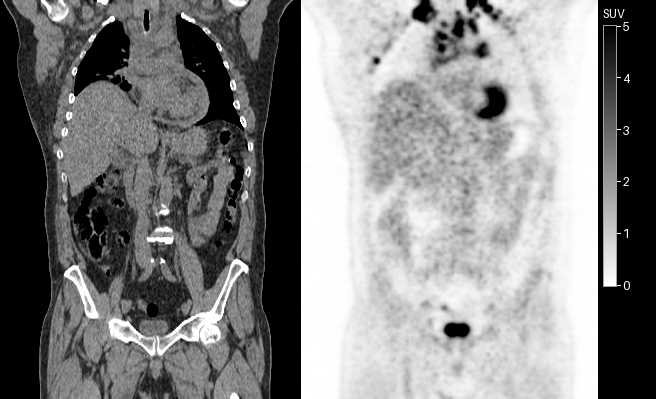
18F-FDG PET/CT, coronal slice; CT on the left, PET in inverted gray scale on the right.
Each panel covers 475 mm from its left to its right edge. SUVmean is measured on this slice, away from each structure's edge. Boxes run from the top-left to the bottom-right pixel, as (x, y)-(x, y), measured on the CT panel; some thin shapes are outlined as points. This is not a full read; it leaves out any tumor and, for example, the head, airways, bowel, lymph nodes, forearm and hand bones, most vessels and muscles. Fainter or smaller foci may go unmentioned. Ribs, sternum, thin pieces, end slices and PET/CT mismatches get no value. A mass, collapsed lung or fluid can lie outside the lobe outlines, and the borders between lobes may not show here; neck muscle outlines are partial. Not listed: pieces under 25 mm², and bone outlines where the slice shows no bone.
The plane lies in the middle of the trunk.
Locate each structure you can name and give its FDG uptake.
Structures:
Bladder: (139, 320)-(167, 334); peak above the display maximum of SUV 5
Gallbladder: (112, 157)-(118, 164)
Liver: (63, 82)-(158, 196); mean SUV 1.9
Lower lobe of the left lung: (198, 99)-(242, 128); mean SUV 0.4, well below the liver
Middle lobe of the right lung: (74, 67)-(114, 95) and (121, 82)-(129, 89) and (113, 75)-(119, 81); mean SUV 0.4, well below the liver
Upper lobe of the left lung: (177, 17)-(232, 100); mean SUV 0.6 away from the focus, well below the liver
Upper lobe of the right lung: (79, 22)-(128, 68); mean SUV 0.5, well below the liver
Pancreas: (185, 155)-(197, 164)
Stomach with its contents: (168, 127)-(206, 156); mean SUV 1.9, similar to the liver
Left lobe of the thyroid: (155, 0)-(157, 10)
Right lobe of the thyroid: (133, 0)-(142, 16)
Heart muscle: (169, 82)-(207, 119); above the display maximum of SUV 5
Left atrium: (140, 73)-(179, 110); mean SUV 1.9, similar to the liver
Right atrium: (140, 97)-(151, 108)
Left ventricle: (170, 94)-(191, 111); mean SUV 2.1, similar to the liver
Aorta: (159, 174)-(172, 205) and (157, 32)-(172, 46); mean SUV 1.8, similar to the liver
Left iliac artery: (159, 259)-(175, 280) and (187, 298)-(191, 304)
Right iliac artery: (139, 259)-(153, 280) and (121, 298)-(125, 302)
Left external iliac vein: (181, 302)-(189, 314)
Right iliac vein: (121, 300)-(130, 314); mean SUV 1.4, below the liver
Right common iliac vein: (139, 260)-(146, 267)
IVC: (133, 155)-(151, 258) and (137, 105)-(151, 123); mean SUV 1.3, below the liver
Portal or splenic vein: outline (117, 140) (128, 142) (136, 150) (138, 154) (131, 153) (128, 149) (120, 145) and (180, 159)-(185, 164)
Pulmonary artery: (135, 52)-(176, 72); mean SUV 1.4, below the liver
Left gluteus medius: (238, 275)-(250, 319); mean SUV 0.9
Left gluteus minimus: (227, 285)-(239, 327); mean SUV 1.0
Right gluteus minimus: (70, 283)-(81, 314); mean SUV 1.0
Left iliopsoas muscle: (180, 240)-(228, 312) and (211, 335)-(229, 368); mean SUV 0.8
Right iliopsoas muscle: (86, 279)-(120, 319) and (84, 337)-(101, 361); mean SUV 0.9
Left iliac bone, acetabulum and pubis: outline (233, 259) (239, 259) (246, 264) (248, 271) (239, 272) (232, 281) (220, 319) (207, 321) (200, 327) (197, 340) (186, 340) (180, 336) (164, 350) (162, 355) (158, 355) (156, 337) (162, 337) (173, 332) (186, 318) (192, 317) (197, 313) (206, 313) (214, 306) (227, 280); mean SUV 1.2
Right pelvic bone: (108, 318)-(154, 355); mean SUV 1.2
Right iliac bone: outline (72, 264) (78, 266) (82, 282) (94, 305) (97, 317) (86, 316) (78, 288) (64, 274) (65, 270); mean SUV 1.2
Right clavicle: (97, 0)-(107, 5)
Left femur: (199, 324)-(220, 344) and (229, 392)-(238, 398); mean SUV 0.8
Left humerus: (228, 0)-(247, 6)
Right humerus: (41, 0)-(67, 20); mean SUV 0.6
Vertebrae (parts of two levels): (155, 227)-(171, 229) and (147, 238)-(171, 243)
Right ribs: (102, 17)-(114, 25) and (88, 36)-(95, 42) and (80, 51)-(85, 57) and (72, 67)-(76, 76) and (70, 94)-(73, 102) and (67, 112)-(70, 119) and (62, 129)-(67, 136) and (57, 150)-(61, 156) and (62, 172)-(66, 181)
Left ribs: (181, 13)-(193, 21) and (203, 28)-(209, 33) and (216, 43)-(221, 51) and (223, 62)-(228, 68) and (229, 81)-(235, 89) and (233, 101)-(239, 110) and (240, 116)-(245, 126) and (248, 142)-(252, 149) and (245, 167)-(249, 175) and (241, 191)-(246, 198)
A focus of increased uptake lies in the chest, right of the midline, next to the right lobe of the thyroid and the upper lobe of the right lung, at (110, 0)-(136, 23); peak above the display maximum of SUV 5. An area of increased uptake lies in the lower neck or upper chest, left of the midline, next to a left rib, covering (164, 0)-(199, 20); peak above the display maximum of SUV 5. Increased uptake in the chest, near the midline, next to the aorta covers (130, 11)-(177, 63) (peak above the display maximum of SUV 5). Focal uptake in the chest, right of the midline, at (71, 56)-(78, 65): peak above the display maximum of SUV 5. There is a focus of increased uptake at the edge of the upper lobe of the left lung (peak above the display maximum of SUV 5), at (170, 41)-(187, 57). There is a focus of increased uptake in the chest, near the midline (SUV up to 4.1 here), at (139, 21)-(147, 27).